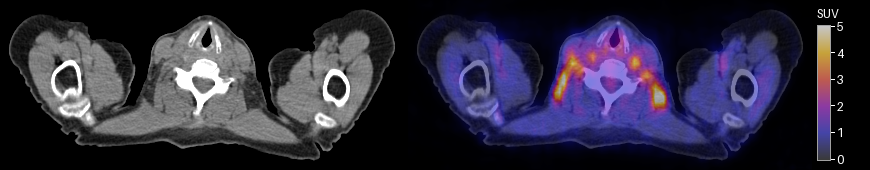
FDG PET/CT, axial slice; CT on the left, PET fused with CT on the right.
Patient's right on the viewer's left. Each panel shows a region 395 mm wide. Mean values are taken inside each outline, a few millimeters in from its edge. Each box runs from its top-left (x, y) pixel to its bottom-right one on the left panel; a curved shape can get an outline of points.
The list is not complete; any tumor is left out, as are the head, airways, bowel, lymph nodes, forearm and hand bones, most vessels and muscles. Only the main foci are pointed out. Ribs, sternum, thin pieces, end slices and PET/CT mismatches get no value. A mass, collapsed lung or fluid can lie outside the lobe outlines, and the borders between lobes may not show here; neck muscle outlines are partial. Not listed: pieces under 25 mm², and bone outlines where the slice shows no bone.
Middle of the neck.
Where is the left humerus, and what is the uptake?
At (323, 68) to (349, 107); SUVmean 0.5.
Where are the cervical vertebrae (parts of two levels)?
At (194, 59) to (216, 73) and outline (194, 65) (200, 73) (211, 74) (217, 70) (220, 79) (233, 79) (224, 92) (212, 93) (197, 113) (194, 93) (175, 79) (178, 75) (175, 68) (190, 73).
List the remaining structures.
Left deep back muscles (part): (205, 99) to (227, 121); SUVmean 1.2
Right clavicle: (86, 113) to (92, 120)
Right humerus: (51, 60) to (83, 100); SUVmean 0.4
Right deep back muscles (part): (166, 94) to (190, 118); SUVmean 1.0
Left scapula: (316, 114) to (334, 127)
Right scapula: (60, 98) to (88, 116); SUVmean 0.7
Focal uptake in the middle of the neck, far left of the midline, at (232, 70) to (258, 108): peak above SUV 5, the top of the scale. Focal uptake in the middle of the neck, far right of the midline, at (145, 52) to (175, 101): peak above SUV 5, the top of the scale. Focal uptake in the middle of the neck, left of the midline, beside the spine, at (221, 55) to (233, 70): peak SUV 4.2 in this picture. A focus of increased uptake lies in the middle of the neck, right of the midline, in front of the spine, at (179, 52) to (187, 62); peak SUV 3.3 in this picture.